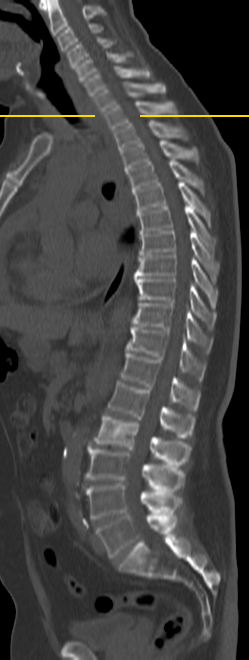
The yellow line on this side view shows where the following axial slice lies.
The line crosses the T1 vertebral body.
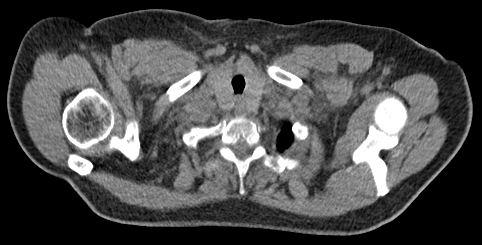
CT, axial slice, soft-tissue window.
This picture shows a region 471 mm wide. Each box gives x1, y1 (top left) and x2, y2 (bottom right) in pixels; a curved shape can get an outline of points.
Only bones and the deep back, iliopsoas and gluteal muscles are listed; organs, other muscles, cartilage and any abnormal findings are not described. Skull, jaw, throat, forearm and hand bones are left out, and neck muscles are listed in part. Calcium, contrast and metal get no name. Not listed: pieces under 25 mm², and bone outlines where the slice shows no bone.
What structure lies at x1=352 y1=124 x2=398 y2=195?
Left scapula.
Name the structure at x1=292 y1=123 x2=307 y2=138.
Left 1st rib.
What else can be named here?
Left deep back muscles: x1=248 y1=164 x2=277 y2=192
Left 2nd rib: x1=279 y1=157 x2=296 y2=167
Left humerus: x1=373 y1=97 x2=407 y2=135
Left clavicle: x1=267 y1=66 x2=301 y2=88
Right clavicle: x1=167 y1=71 x2=202 y2=101
T1 vertebra: x1=222 y1=120 x2=258 y2=143 and outline 221,149 229,150 239,161 252,155 258,155 248,164 248,168 244,172 241,180 243,192 239,192 241,183 239,182 238,167 232,160 222,156 219,151
Right 1st rib: x1=183 y1=124 x2=222 y2=146
Right scapula: x1=105 y1=123 x2=140 y2=159 and x1=68 y1=154 x2=92 y2=175
Right deep back muscles: x1=206 y1=161 x2=236 y2=191
Right humerus: x1=62 y1=88 x2=114 y2=149
Part of T2: x1=265 y1=157 x2=283 y2=171 and x1=253 y1=147 x2=264 y2=156